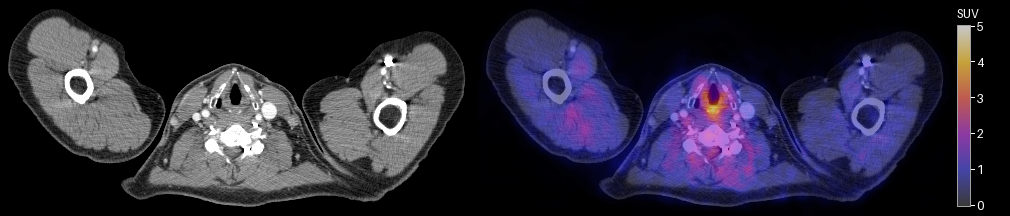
PET/CT with FDG, transverse slice; CT on the left, PET fused with CT on the right.
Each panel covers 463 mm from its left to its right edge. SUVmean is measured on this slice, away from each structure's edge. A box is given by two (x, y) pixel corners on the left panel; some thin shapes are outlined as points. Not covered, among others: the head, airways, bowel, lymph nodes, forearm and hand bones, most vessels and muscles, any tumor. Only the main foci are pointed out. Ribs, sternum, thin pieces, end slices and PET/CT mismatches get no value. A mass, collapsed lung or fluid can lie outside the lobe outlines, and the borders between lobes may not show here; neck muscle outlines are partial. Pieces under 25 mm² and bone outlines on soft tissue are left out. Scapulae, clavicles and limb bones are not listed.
Middle of the neck.
Left deep back muscles (part) (240, 160)-(259, 178): SUVmean about 1.8. Cervical vertebrae (parts of two levels), (221, 125)-(265, 156) and (209, 127)-(216, 133) and (206, 139)-(217, 149) and (252, 142)-(260, 149), SUVmean about 2.1.
A focus of increased uptake lies in the middle of the neck, near the midline, in front of the spine, at (225, 91)-(247, 119); peak SUV 4.4 in this picture.